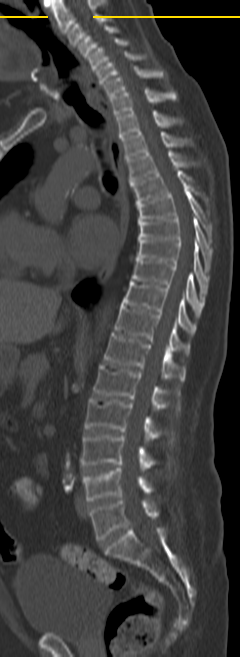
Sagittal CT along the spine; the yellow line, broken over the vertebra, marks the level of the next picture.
Level: C2.
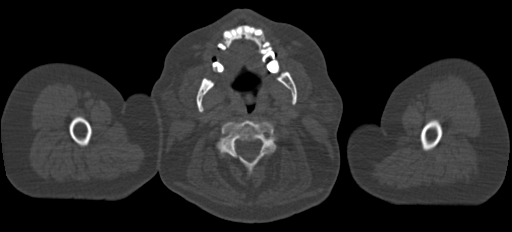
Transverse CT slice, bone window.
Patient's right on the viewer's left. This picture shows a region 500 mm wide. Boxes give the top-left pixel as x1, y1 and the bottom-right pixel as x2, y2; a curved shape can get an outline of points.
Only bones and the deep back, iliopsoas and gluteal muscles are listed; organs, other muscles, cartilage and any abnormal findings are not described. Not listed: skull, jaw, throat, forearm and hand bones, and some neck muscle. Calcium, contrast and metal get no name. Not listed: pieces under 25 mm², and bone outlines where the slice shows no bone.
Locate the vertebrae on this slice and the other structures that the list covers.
The C2 vertebra is at x1=220 y1=120 x2=274 y2=156. The part of C3 is at x1=240 y1=154 x2=262 y2=170. The left humerus is at x1=420 y1=119 x2=442 y2=151. Right humerus: x1=69 y1=116 x2=91 y2=146.